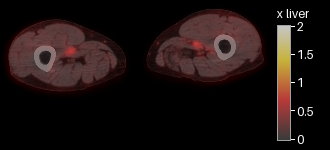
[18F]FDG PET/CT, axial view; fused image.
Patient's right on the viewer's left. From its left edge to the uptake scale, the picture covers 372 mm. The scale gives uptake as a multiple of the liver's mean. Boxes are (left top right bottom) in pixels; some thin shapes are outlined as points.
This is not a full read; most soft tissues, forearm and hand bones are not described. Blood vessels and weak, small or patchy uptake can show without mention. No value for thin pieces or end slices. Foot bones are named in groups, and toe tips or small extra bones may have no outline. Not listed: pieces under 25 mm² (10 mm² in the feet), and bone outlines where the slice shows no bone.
Thighs.
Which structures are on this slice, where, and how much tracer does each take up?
| Structure | Location | Uptake |
|---|---|---|
| left femur | (214 34 235 60) | mean uptake 0.1 times the liver's |
| right femur | (34 45 55 71) | mean uptake 0.1 times the liver's |